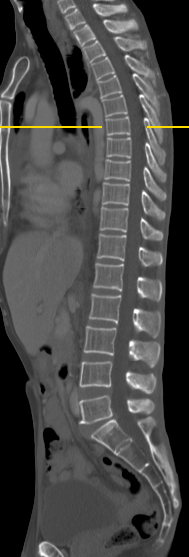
Sagittal CT along the spine; the yellow line, broken over the vertebra, marks the level of the next picture.
The slice is at T7.
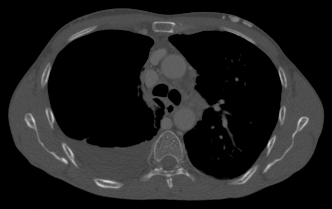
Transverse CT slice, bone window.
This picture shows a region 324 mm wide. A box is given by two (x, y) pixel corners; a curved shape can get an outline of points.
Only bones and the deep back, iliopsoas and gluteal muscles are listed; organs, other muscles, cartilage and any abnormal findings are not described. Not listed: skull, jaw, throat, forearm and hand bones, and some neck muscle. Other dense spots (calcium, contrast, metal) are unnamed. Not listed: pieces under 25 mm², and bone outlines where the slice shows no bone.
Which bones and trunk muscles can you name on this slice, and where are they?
Structures:
Part of T6: (167, 179)-(172, 187)
T7 vertebra: (153, 131)-(183, 161) and (142, 168)-(189, 180)
Left 3rd rib: (221, 27)-(254, 43)
Left 4th rib: (278, 67)-(286, 86)
Left 5th rib: (279, 105)-(285, 124)
Left 6th rib: (267, 134)-(275, 155)
Left 7th rib: (233, 165)-(257, 183)
Right 3rd rib: (69, 27)-(95, 40)
Right 4th rib: (41, 62)-(51, 86)
Right 5th rib: (45, 108)-(54, 127)
Right 6th rib: (62, 142)-(77, 166)
Right 7th rib: (93, 178)-(121, 187)
Sternum: (152, 21)-(176, 32)
Left scapula: (264, 116)-(308, 170)
Right scapula: (24, 113)-(67, 163)
Left deep back muscles: (175, 178)-(203, 193)
Right deep back muscles: (132, 176)-(166, 193)